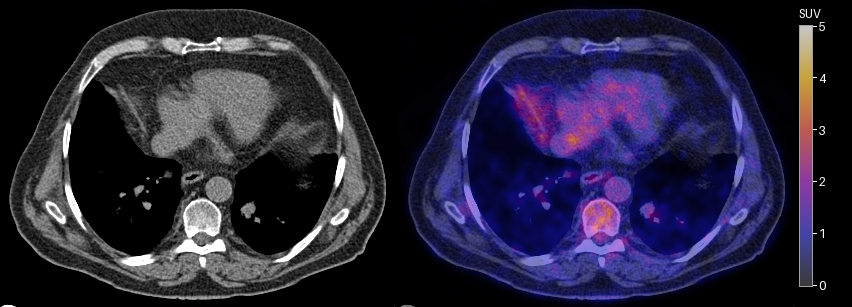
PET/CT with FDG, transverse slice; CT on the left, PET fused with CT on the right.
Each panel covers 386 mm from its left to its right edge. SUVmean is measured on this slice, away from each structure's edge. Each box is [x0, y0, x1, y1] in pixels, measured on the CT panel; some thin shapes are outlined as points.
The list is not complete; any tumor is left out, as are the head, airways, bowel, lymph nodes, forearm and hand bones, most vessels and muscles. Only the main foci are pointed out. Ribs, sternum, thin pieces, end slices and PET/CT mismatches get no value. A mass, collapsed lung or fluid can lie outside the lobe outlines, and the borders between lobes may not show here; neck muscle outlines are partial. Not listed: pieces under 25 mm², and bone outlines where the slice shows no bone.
The slice passes through the chest.
Structures:
Left lower lobe: [230, 155, 335, 254]; SUVmean 0.6
Right lower lobe: [70, 137, 181, 254]; SUVmean 0.7
Right middle lobe: [68, 81, 127, 154]; SUVmean 0.4
Left upper lobe: [311, 154, 335, 169]
Myocardium: [225, 84, 280, 146]; SUVmean 1.1
Right atrium: [156, 95, 200, 145]; SUVmean 1.8
Right ventricle: [187, 69, 266, 119]; SUVmean 1.6
Aorta: [205, 177, 232, 202]; SUVmean 1.5
Inferior vena cava: [153, 132, 190, 156]
Left deep back muscles: [208, 255, 257, 277]; SUVmean 0.9
Right deep back muscles: [148, 254, 197, 277]; SUVmean 0.8
Left scapula: [331, 209, 347, 224]
Right scapula: [46, 202, 64, 222]
Sternum: [186, 42, 214, 52]
Vertebrae (parts of two levels): [184, 200, 220, 237] and [170, 240, 224, 259] and [199, 257, 204, 265]; SUVmean 2.3
Right ribs: [79, 58, 101, 93] and [64, 124, 70, 157] and [65, 186, 86, 229] and [124, 255, 153, 265]
Left ribs: [333, 98, 341, 131] and [335, 158, 343, 186] and [274, 227, 320, 262]